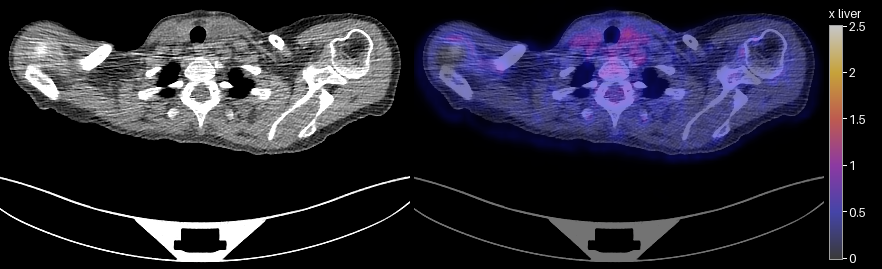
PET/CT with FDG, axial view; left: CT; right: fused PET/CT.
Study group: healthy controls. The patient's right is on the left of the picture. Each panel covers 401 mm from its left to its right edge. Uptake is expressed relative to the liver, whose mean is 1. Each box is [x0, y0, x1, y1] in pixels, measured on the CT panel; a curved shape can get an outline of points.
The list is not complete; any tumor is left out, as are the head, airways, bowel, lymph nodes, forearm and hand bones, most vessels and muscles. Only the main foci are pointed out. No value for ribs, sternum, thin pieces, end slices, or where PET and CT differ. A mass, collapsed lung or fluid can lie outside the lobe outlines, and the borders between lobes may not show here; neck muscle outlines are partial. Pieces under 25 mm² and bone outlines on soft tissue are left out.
Lower neck and top of the chest.
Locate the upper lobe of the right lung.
At [165, 70, 172, 80].
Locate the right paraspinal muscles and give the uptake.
At [173, 103, 195, 128]; about 0.4 x liver.
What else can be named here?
Left paraspinal muscles: [205, 108, 229, 132]; about 0.4 x liver
Right clavicle: [56, 44, 111, 69]; about 0.4 x liver
Right lobe of the thyroid: [179, 25, 193, 40]
Right scapula: [26, 57, 58, 99]; about 0.3 x liver
Right ribs: [145, 66, 159, 78] and [171, 80, 184, 86] and [139, 88, 158, 98]
Left lobe of the thyroid: [205, 25, 216, 46]
Left ribs: [242, 65, 260, 73] and [219, 82, 230, 87] and [253, 88, 269, 98]
Vertebrae (parts of three levels): [184, 57, 214, 79] and outline 190,82 197,84 187,96 199,105 213,98 205,82 214,82 220,91 217,104 204,114 201,124 195,111 184,104 179,95 and [168, 108, 177, 118] and [225, 111, 232, 118]; about 0.7 x liver
Left scapula: outline 312,63 319,67 330,64 347,79 346,82 326,86 333,101 317,117 311,133 299,135 314,117 317,110 314,101 288,112 277,124 271,138 273,124 309,91 303,71; about 0.5 x liver
Left humerus: [330, 29, 372, 78]; about 0.3 x liver
Left clavicle: [269, 34, 283, 49]
Right humerus: [31, 41, 51, 59]